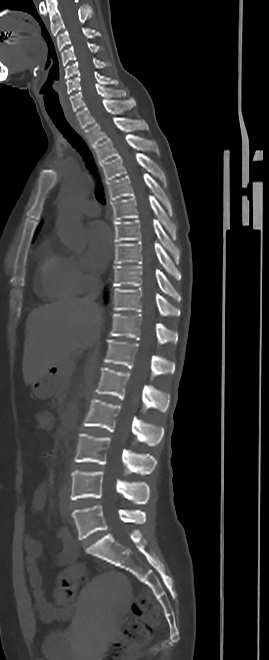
Sagittal CT following the curve of the spine, bone window.
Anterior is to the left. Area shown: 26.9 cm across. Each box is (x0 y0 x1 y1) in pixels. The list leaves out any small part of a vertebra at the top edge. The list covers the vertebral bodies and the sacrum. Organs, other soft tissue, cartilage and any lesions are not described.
The vertebral bodies shown are:
- C1: (39 2 46 13) (anterior arch)
- C2: (45 0 64 35) (cut by the top edge)
- C3: (57 33 68 45)
- C4: (62 50 72 60)
- C5: (68 64 77 73)
- C6: (67 80 78 89)
- C7: (70 96 80 107)
- T1: (76 111 91 125)
- T2: (86 126 102 143)
- T3: (95 142 113 159)
- T4: (103 160 123 177)
- T5: (109 178 131 197)
- T6: (112 200 136 219)
- T7: (115 220 141 239)
- T8: (114 244 141 261)
- T9: (114 266 141 285)
- T10: (114 290 141 309)
- T11: (112 316 141 337)
- T12: (107 340 136 365)
- L1: (98 368 127 397)
- L2: (86 400 117 429)
- L3: (76 435 109 463)
- L4: (72 472 102 497)
- L5: (72 506 105 537)
- Sacrum and coccyx: (86 530 178 649)